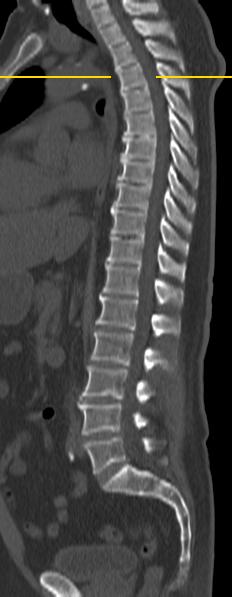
Sagittal CT along the spine; the yellow line, broken over the vertebra, marks the level of the next picture.
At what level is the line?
Level: T4.
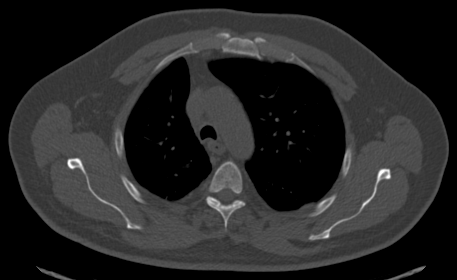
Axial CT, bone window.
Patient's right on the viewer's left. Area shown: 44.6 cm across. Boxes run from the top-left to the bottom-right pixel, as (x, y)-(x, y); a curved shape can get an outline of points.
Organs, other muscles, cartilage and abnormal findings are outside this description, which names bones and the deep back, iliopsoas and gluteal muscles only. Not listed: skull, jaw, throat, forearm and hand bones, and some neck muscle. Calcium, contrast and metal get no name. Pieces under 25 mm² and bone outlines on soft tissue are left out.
| Structure | Location |
|---|---|
| T4 vertebra | (210, 162)-(242, 193) and outline (207, 199) (217, 200) (223, 205) (231, 205) (238, 200) (245, 204) (229, 214) (226, 225) (224, 224) (226, 222) (224, 217) (218, 210) (207, 204) |
| left 2nd rib | (286, 54)-(314, 73) |
| left 3rd rib | (343, 149)-(349, 176) |
| left 4th rib | (309, 196)-(334, 216) |
| right 2nd rib | (153, 48)-(185, 72) |
| right 3rd rib | (115, 129)-(121, 156) |
| right 4th rib | (122, 177)-(145, 202) |
| sternum | (222, 34)-(259, 56) |
| left scapula | outline (382, 168) (389, 169) (390, 177) (379, 182) (374, 196) (357, 215) (334, 226) (328, 237) (309, 237) (319, 234) (338, 220) (355, 214) (373, 192) (377, 173) |
| right scapula | outline (70, 158) (81, 160) (89, 184) (100, 198) (115, 205) (131, 222) (140, 227) (128, 227) (123, 216) (115, 208) (96, 198) (88, 189) (83, 173) (77, 168) (68, 167) (67, 160) |
| left deep back muscles | (232, 210)-(263, 233) |
| right deep back muscles | (186, 208)-(220, 232) |